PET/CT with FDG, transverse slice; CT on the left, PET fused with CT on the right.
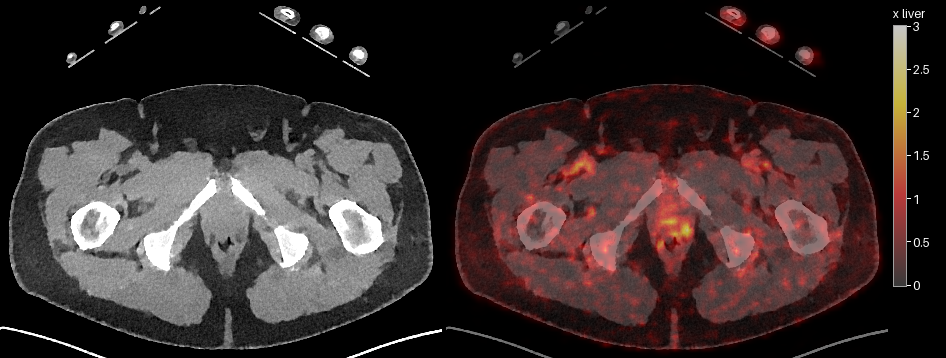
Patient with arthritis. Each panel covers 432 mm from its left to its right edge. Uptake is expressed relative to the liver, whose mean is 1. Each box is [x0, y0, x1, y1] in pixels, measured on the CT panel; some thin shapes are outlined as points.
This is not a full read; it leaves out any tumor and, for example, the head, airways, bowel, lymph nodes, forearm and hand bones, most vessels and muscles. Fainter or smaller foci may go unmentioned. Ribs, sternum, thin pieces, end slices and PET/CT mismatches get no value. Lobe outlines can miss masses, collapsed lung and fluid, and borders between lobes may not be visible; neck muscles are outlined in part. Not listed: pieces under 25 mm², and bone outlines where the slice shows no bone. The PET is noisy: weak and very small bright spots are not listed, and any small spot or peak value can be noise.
Pelvic level.
[{"structure": "left gluteus maximus", "location": "[251, 256, 385, 320]", "uptake": "mean uptake 0.3 times the liver's"}, {"structure": "right gluteus maximus", "location": "[62, 253, 207, 321]", "uptake": "mean uptake 0.3 times the liver's"}, {"structure": "left iliopsoas", "location": "[322, 175, 345, 200]", "uptake": "mean uptake 0.3 times the liver's"}, {"structure": "right iliopsoas", "location": "[108, 185, 119, 200]"}, {"structure": "left inferior pubic (ischiopubic) ramus and ischium", "location": "outline 232,177 242,183 275,226 305,235 308,245 292,268 281,265 283,255 272,227 233,193", "uptake": "mean uptake 0.5 times the liver's"}, {"structure": "right inferior pubic (ischiopubic) ramus and ischium", "location": "outline 210,180 214,180 214,193 177,230 169,249 168,269 158,269 147,257 144,238 171,227", "uptake": "mean uptake 0.6 times the liver's"}, {"structure": "left femur", "location": "[329, 200, 383, 254]", "uptake": "mean uptake 0.4 times the liver's"}, {"structure": "right femur", "location": "[71, 201, 120, 249]", "uptake": "mean uptake 0.4 times the liver's"}]